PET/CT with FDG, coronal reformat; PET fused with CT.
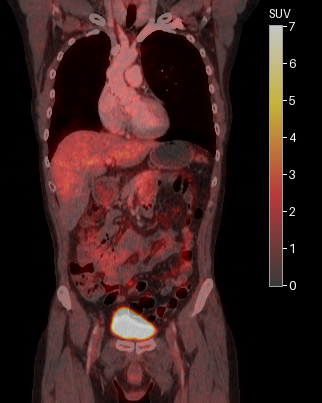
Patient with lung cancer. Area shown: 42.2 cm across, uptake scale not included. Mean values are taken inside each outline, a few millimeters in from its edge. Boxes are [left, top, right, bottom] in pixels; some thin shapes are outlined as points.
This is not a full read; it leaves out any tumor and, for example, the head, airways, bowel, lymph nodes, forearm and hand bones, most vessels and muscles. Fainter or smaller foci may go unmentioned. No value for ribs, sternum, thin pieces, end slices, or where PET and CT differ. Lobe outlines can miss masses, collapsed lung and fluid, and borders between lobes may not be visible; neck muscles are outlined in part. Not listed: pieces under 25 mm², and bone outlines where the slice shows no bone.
The plane lies in the middle of the trunk.
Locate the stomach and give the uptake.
At [148, 141, 193, 170] and [106, 186, 116, 200]; SUVmean about 0.5.
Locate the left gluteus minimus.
At [204, 294, 211, 308].
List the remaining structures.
Left gluteus medius: [212, 313, 217, 320]
Right clavicle: [89, 13, 104, 25]; SUVmean about 0.5
Right ribs: [86, 30, 98, 35] and [68, 37, 74, 44] and [57, 52, 62, 59] and [50, 69, 55, 78] and [50, 90, 54, 96] and [47, 107, 51, 117] and [43, 129, 47, 140] and [45, 157, 48, 166] and [49, 182, 55, 190]
Left pubic bone: [136, 339, 154, 353]; SUVmean about 1.3
Liver: [50, 131, 157, 230]; SUVmean about 1.9
Urinary bladder: [111, 315, 156, 340]; peak over SUV 7, where the scale ends
Right atrium: [95, 86, 125, 132]; SUVmean about 1.4
Left clavicle: [157, 13, 170, 23]; SUVmean about 0.6
Pulmonary artery: [124, 66, 141, 85]; SUVmean about 1.6
Left ilium: outline 207,277 210,277 212,286 201,308 192,316 202,283; SUVmean about 1.1
Right ilium: [57, 285, 70, 308]; SUVmean about 0.8
Right lower lobe: [47, 62, 100, 160]; SUVmean about 0.3
Portal and splenic vein: [106, 159, 110, 164]
Left external iliac or femoral artery: [170, 322, 175, 333]
Myocardium: outline 141,97 155,97 164,103 170,116 170,126 168,132 162,138 142,140 131,132 129,116 135,128 146,135 158,133 165,123 165,118 160,109 151,102 144,102; SUVmean about 0.9
Left thyroid lobe: [135, 0, 147, 27]; SUVmean about 1.2
Left external iliac or femoral vein: [165, 326, 173, 350]
Gallbladder: [87, 180, 92, 186]
Right middle lobe: [95, 82, 103, 91]
Left ribs: [161, 26, 175, 33] and [186, 36, 193, 42] and [200, 49, 204, 57] and [205, 66, 210, 74] and [208, 84, 213, 93] and [212, 105, 215, 113] and [214, 124, 218, 134] and [216, 150, 218, 160] and [212, 178, 215, 185]
Pancreas: outline 148,171 155,171 157,175 137,185 124,198 120,198 124,184 127,184 137,174; SUVmean about 1.8
Left iliopsoas: [177, 287, 199, 351]; SUVmean about 0.8
Right external iliac or femoral artery: [87, 324, 97, 353]
Left lower lobe: [158, 84, 215, 155]; SUVmean about 0.2
Right upper lobe: [61, 32, 109, 83]; SUVmean about 0.3
Left upper lobe: [141, 30, 206, 121]; SUVmean about 0.3
Right thyroid lobe: [114, 0, 125, 23]; SUVmean about 1.1
Right iliopsoas: [71, 302, 89, 346]; SUVmean about 0.8
Aorta: [106, 49, 136, 106]; SUVmean about 1.6
Right pubic bone: [116, 339, 133, 351]; SUVmean about 1.2
Left ventricle: [127, 99, 164, 134]; SUVmean about 1.5
Right external iliac or femoral vein: [92, 328, 103, 353]; SUVmean about 1.0
Increased uptake in or close to the urinary bladder lies at [111, 307, 154, 338]; peak over SUV 7, where the scale ends.